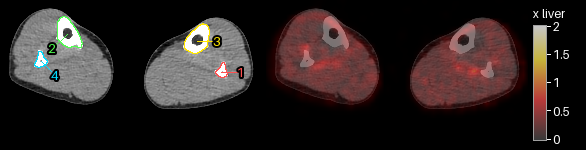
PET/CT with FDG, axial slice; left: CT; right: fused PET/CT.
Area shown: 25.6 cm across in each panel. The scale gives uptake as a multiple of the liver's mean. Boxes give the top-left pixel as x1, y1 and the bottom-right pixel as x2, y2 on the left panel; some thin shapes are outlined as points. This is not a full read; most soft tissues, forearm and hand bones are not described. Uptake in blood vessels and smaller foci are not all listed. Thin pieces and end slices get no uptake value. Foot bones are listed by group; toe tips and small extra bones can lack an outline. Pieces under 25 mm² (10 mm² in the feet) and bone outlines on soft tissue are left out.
Lower legs.
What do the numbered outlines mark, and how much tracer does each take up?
1: left fibula
2: right tibia, mean uptake 0.2 times the liver's
3: left tibia, mean uptake 0.2 times the liver's
4: right fibula